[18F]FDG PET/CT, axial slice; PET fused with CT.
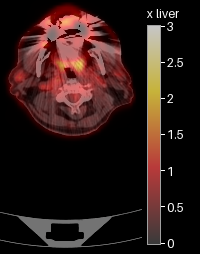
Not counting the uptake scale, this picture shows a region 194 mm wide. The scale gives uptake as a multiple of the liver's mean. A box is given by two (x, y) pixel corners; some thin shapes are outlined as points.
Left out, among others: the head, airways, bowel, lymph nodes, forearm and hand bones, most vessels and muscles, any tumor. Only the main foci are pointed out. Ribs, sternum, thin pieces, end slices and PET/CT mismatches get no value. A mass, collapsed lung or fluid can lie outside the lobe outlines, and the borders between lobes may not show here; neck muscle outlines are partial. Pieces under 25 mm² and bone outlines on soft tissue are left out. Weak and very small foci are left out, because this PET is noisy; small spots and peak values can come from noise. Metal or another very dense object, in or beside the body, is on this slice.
Level of the upper cervical spine.
Anatomy and uptake:
- Cervical vertebrae (parts of two levels): (67, 79)-(76, 82) and (56, 83)-(92, 113); mean uptake 0.7 times the liver's
Focal uptake at the level of the upper neck, near the midline, in front of the spine, at (71, 59)-(83, 71): peak uptake 2.0 times the liver's mean.